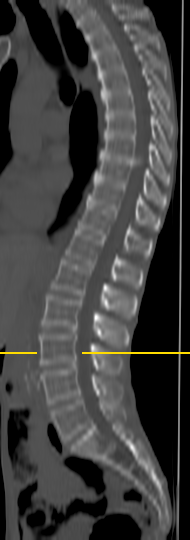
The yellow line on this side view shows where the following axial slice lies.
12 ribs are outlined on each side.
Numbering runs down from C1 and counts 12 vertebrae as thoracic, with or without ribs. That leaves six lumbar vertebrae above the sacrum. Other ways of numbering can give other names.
Level: L4.
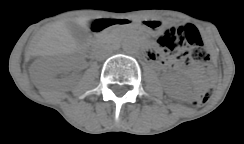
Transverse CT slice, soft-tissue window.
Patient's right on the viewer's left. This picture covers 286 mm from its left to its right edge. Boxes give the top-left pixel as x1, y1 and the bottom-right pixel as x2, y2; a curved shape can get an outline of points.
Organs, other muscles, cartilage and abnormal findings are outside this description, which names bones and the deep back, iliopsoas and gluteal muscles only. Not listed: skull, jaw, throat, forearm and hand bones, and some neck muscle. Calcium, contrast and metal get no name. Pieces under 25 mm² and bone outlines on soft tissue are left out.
L4 vertebra: outline 117,55 130,57 136,62 139,71 138,85 144,93 160,101 158,103 137,94 134,101 122,102 118,124 117,105 113,99 105,100 102,93 88,93 79,98 79,95 95,89 102,82 101,75 106,61. The left deep back muscles are at x1=123 y1=102 x2=173 y2=133. Right deep back muscles at x1=64 y1=99 x2=113 y2=131. Left psoas: x1=143 y1=65 x2=161 y2=94. Right psoas: x1=76 y1=64 x2=98 y2=90.